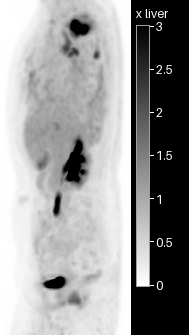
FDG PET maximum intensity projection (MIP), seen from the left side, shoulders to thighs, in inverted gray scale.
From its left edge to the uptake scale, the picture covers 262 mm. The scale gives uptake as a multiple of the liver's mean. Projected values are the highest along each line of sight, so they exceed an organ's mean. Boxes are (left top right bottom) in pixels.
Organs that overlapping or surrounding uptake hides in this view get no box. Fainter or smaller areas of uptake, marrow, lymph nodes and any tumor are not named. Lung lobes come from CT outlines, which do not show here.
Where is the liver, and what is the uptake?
At (20 100 98 198); projected value about 1.1 x the liver's mean.
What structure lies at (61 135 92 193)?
Kidney region, peak above 3 times the liver's mean, the top of the scale.
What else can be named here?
Urinary bladder: (39 274 68 290); peak above 3 times the liver's mean, the top of the scale
A focus of increased uptake lies at the level of the chest, at (65 14 92 40); peak above 3 times the liver's mean, the top of the scale. A focus of increased uptake lies at the level of the chest, at (66 47 79 58); peak uptake 2.5 times the liver's mean. There is a focus of increased uptake at the level of the chest (peak uptake 2.4 times the liver's mean), at (92 49 99 60). Focal uptake at the level of the chest, at (60 32 69 55): peak uptake 2.3 times the liver's mean.
Further increased uptake at (52 192 61 215) (peak above 3 times the liver's mean, the top of the scale) lies outside the named organs, though on this projection it may overlap them.